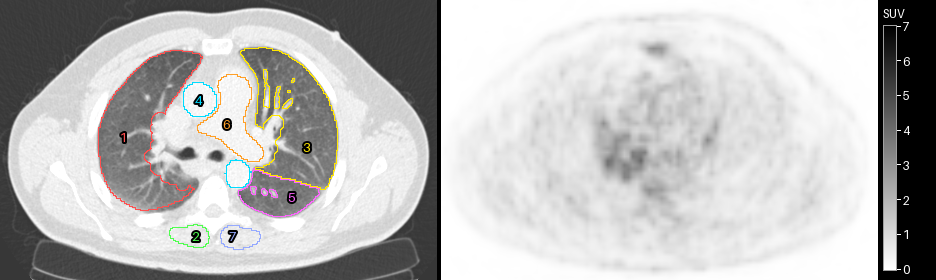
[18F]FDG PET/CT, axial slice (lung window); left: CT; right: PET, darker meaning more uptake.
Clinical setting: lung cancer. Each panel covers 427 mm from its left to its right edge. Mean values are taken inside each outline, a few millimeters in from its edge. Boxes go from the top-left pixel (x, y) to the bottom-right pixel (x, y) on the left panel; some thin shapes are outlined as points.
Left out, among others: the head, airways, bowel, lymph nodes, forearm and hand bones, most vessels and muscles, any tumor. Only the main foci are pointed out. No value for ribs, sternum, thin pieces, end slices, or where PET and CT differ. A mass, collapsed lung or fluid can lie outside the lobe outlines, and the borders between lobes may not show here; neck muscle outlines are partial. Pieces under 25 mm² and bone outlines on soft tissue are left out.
Chest.
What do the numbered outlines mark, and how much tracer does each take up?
1: right upper lobe, SUVmean 0.8
2: right deep back muscles, SUVmean 0.8
3: left upper lobe, SUVmean 0.8
4: aorta, SUVmean 1.5
5: left lower lobe, SUVmean 0.7
6: pulmonary artery, SUVmean 1.3
7: left deep back muscles, SUVmean 0.9
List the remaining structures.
Right lower lobe: (144, 190) to (196, 212)
Left scapula: outline (380, 157) (385, 162) (385, 169) (369, 180) (349, 210) (332, 228) (337, 217) (349, 204) (352, 195) (364, 185) (373, 163)
Right scapula: outline (56, 162) (63, 165) (78, 198) (95, 216) (110, 239) (103, 236) (97, 222) (81, 207) (72, 187) (53, 173) (51, 166)
Sternum: (202, 39) to (232, 55)
Vertebra: (198, 177) to (228, 210) and (180, 213) to (251, 232); SUVmean 2.1
Right ribs: (89, 94) to (106, 136) and (92, 173) to (111, 207) and (136, 213) to (164, 226)
Left ribs: outline (297, 54) (305, 57) (319, 71) (333, 90) (336, 101) (330, 99) (323, 85) (298, 58) and (324, 162) to (343, 206) and (272, 219) to (302, 230)
There is a focus of increased uptake in the chest, right of the midline (peak SUV 4.1 in this picture), at (163, 138) to (205, 179).